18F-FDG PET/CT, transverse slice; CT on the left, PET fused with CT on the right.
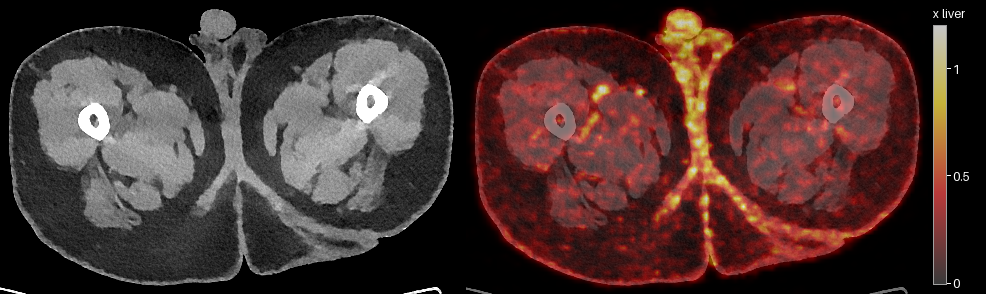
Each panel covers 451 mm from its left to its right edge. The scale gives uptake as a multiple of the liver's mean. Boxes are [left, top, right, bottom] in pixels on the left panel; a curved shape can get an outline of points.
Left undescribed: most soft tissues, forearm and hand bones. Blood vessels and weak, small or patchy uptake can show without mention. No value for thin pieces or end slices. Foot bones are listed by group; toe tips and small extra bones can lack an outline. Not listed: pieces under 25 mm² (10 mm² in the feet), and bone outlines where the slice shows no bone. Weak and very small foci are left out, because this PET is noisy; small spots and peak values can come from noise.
The slice passes through the thighs.
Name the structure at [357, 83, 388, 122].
Left femur, mean uptake 0.2 times the liver's.
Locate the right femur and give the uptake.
At [78, 102, 109, 139]; mean uptake 0.1 times the liver's.
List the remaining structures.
Right gluteus maximus: [93, 187, 124, 223]; mean uptake 0.2 times the liver's
Focal uptake between the thighs, at [223, 166, 230, 175]: peak over 1.2 x liver, where the scale ends.